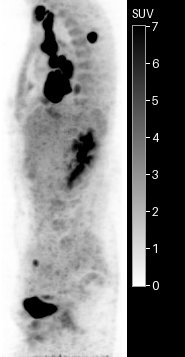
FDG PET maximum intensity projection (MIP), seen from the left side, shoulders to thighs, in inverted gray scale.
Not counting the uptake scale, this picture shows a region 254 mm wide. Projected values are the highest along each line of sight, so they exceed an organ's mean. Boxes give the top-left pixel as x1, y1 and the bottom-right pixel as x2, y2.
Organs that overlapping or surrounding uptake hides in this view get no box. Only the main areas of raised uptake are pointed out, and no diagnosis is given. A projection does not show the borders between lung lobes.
[{"structure": "heart", "location": "x1=26 y1=77 x2=74 y2=138", "uptake": "peak over SUV 7, where the scale ends"}, {"structure": "urinary bladder", "location": "x1=21 y1=295 x2=59 y2=320", "uptake": "peak over SUV 7, where the scale ends"}, {"structure": "kidney region", "location": "x1=56 y1=124 x2=100 y2=198", "uptake": "peak over SUV 7, where the scale ends"}]
An area of increased uptake lies at the level of the chest, covering x1=32 y1=4 x2=76 y2=94; peak over SUV 7, where the scale ends. Focal uptake at the level of the chest, at x1=86 y1=31 x2=98 y2=44: peak over SUV 7, where the scale ends. A focus of increased uptake lies at the level of the chest, at x1=73 y1=83 x2=81 y2=95; peak SUV 5.8 in this picture.
Further increased uptake at x1=60 y1=311 x2=71 y2=324 and x1=32 y1=259 x2=38 y2=267 (brightest of these: peak SUV 6.3 in this picture) lies outside the named organs, though on this projection it may overlap them.